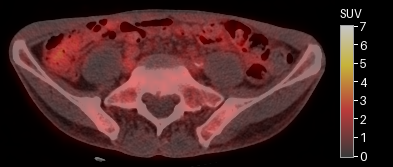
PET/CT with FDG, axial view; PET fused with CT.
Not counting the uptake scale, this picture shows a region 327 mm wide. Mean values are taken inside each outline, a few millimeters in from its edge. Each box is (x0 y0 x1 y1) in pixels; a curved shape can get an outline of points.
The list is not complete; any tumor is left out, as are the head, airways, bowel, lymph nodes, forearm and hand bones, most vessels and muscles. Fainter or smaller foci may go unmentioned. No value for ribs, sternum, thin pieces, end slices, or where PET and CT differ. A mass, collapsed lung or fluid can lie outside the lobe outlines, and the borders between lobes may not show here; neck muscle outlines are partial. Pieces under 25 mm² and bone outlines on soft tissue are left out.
Pelvis.
Left iliac artery at (195 57 203 67). Right iliac artery: (125 46 138 58). The left iliac vein is at (184 60 197 73). Right iliac vein: (121 57 134 72). Left deep back muscles, (164 122 195 153), SUVmean about 0.6. Right deep back muscles (121 119 154 153): SUVmean about 0.6. The left gluteus medius is at outline 304,79 309,79 308,87 280,112 244,129 228,130 230,123 252,106, SUVmean about 0.5. Right gluteus medius, outline 33,79 54,89 86,114 92,124 82,124 53,109 36,90, SUVmean about 0.6. The left iliopsoas is at (204 53 278 96), SUVmean about 0.6. The right psoas is at (82 45 121 84), SUVmean about 0.5. Right iliacus at (55 79 92 95). The left ilium is at outline 309,43 317,43 320,48 317,72 278,88 245,107 209,140 206,147 199,142 196,128 203,125 225,100 230,97 249,99 266,93 292,72, SUVmean about 1.3. Right ilium outline 18,39 24,40 30,55 44,73 68,93 78,97 97,97 103,112 117,123 117,138 112,139 99,130 77,104 19,65 13,59 13,45: SUVmean about 1.3. The sacrum is at (104 65 223 135), SUVmean about 1.6.